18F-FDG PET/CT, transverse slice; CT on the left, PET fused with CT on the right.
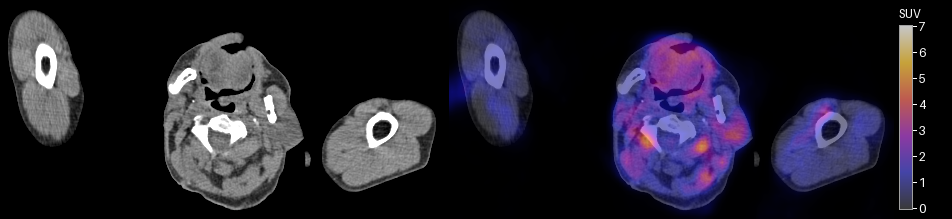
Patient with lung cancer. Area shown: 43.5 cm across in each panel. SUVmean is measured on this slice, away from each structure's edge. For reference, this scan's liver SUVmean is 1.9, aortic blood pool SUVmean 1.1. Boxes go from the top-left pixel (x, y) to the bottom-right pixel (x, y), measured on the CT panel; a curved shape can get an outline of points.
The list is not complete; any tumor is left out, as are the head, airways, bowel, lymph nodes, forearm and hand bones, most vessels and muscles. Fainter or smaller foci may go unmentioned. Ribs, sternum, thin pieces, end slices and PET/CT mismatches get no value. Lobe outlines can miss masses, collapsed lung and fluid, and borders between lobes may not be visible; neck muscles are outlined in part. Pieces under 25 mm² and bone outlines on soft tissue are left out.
Level of the upper cervical spine.
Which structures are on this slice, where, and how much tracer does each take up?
| Structure | Location | Uptake |
|---|---|---|
| left humerus | (366, 112) to (397, 147) | SUVmean 0.5 |
| right humerus | (36, 43) to (56, 89) | SUVmean 1.0 |
| cervical vertebra | (192, 116) to (244, 150) | SUVmean 1.2 |
A focus of increased uptake lies at the level of the upper neck, right of the midline, next to the spine, at (180, 124) to (206, 152); peak SUV 5.0 in this picture. A focus of increased uptake lies at the level of the upper neck, left of the midline, beside the spine, at (242, 135) to (262, 159); peak SUV 5.0 in this picture. A focus of increased uptake lies at the level of the upper neck, left of the midline, behind the spine, at (249, 167) to (264, 186); peak SUV 3.8 in this picture. Increased uptake at the level of the upper neck, over 4 cm in front of the spine, near the midline covers (202, 40) to (265, 101) (peak SUV 3.7 in this picture). Focal uptake at the level of the upper neck, far left of the midline, at (264, 119) to (296, 142): peak SUV 3.7 in this picture. A focus of increased uptake lies at the level of the upper neck, far left of the midline, at (268, 157) to (277, 166); peak SUV 3.4 in this picture.